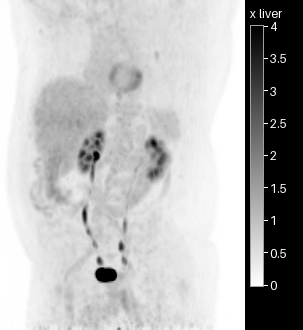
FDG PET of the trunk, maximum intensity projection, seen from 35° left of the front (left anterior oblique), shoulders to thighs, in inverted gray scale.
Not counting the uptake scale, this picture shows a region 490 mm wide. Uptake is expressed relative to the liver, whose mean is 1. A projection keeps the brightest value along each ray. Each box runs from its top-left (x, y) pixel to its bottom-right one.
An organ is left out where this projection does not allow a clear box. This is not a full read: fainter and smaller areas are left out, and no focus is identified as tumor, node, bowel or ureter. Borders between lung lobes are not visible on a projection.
[{"structure": "heart", "location": "(77, 57) to (141, 103)", "uptake": "peak uptake 1.9 times the liver's mean"}, {"structure": "liver", "location": "(32, 78) to (113, 183)", "uptake": "projected value about 1.2 x the liver's mean"}, {"structure": "spleen", "location": "(138, 107) to (180, 143)", "uptake": "projected value about 0.8 x the liver's mean"}, {"structure": "right kidney", "location": "(72, 127) to (109, 180)", "uptake": "peak above 4 times the liver's mean, the top of the scale"}, {"structure": "left kidney", "location": "(139, 132) to (173, 185)", "uptake": "peak above 4 times the liver's mean, the top of the scale"}, {"structure": "urinary bladder", "location": "(92, 267) to (121, 285)", "uptake": "peak above 4 times the liver's mean, the top of the scale"}]
There is a focus of increased uptake over the myocardium (peak uptake 2.2 times the liver's mean), at (136, 70) to (143, 78).
Further increased uptake at (81, 207) to (87, 223), (117, 242) to (124, 250) and (95, 257) to (103, 265) (highest among them: peak above 4 times the liver's mean, the top of the scale) lies outside the named organs, though on this projection it may overlap them.